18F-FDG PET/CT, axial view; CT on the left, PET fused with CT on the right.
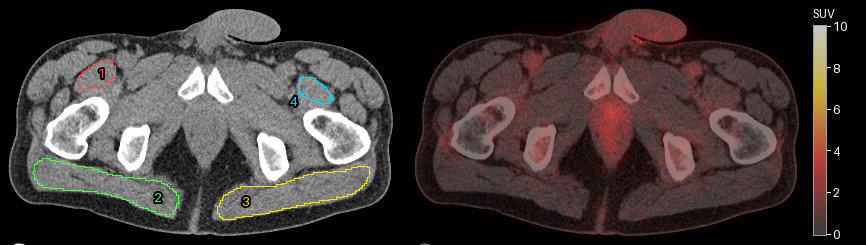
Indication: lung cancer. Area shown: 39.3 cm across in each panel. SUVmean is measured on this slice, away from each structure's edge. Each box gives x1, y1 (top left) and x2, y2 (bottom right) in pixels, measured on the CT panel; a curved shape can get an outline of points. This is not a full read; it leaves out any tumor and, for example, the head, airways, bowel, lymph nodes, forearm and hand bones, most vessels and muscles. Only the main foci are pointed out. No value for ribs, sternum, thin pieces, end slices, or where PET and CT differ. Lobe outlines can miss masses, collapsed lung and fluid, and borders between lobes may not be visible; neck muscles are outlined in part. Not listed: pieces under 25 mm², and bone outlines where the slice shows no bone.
Pelvis.
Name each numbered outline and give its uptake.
1: right iliopsoas, SUVmean 0.7
2: right gluteus maximus, SUVmean 0.5
3: left gluteus maximus, SUVmean 0.5
4: left iliopsoas, SUVmean 0.8
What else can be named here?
Right femoral artery: x1=120 y1=52 x2=127 y2=59
Left ischium: x1=257 y1=132 x2=287 y2=180; SUVmean 1.3
Left pubic bone: x1=208 y1=67 x2=232 y2=105; SUVmean 1.6
Right ischium: x1=117 y1=126 x2=149 y2=170; SUVmean 1.4
Right pubic bone: x1=179 y1=66 x2=204 y2=100; SUVmean 1.7
Left femur: x1=303 y1=108 x2=369 y2=163; SUVmean 0.6
Right femur: x1=45 y1=95 x2=109 y2=158; SUVmean 0.6